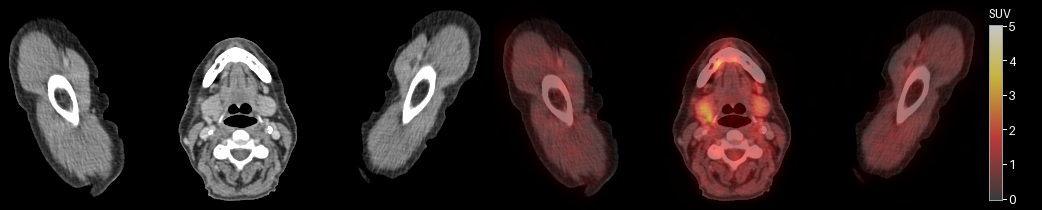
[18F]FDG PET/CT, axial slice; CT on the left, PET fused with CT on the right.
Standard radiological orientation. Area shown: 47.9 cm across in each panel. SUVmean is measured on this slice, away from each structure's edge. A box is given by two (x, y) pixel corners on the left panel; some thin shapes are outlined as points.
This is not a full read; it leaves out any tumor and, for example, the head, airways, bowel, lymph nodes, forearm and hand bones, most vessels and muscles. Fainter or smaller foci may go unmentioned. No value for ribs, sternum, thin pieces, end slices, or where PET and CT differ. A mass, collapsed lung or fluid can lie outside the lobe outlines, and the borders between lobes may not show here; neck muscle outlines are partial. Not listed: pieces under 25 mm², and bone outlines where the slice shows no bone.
Level of the middle cervical spine.
Left humerus, (402, 65)-(435, 123), mean SUV 0.7. The right humerus is at (48, 74)-(79, 126), mean SUV 0.7. The cervical vertebrae (parts of two levels) are at (233, 130)-(249, 140) and outline (228, 141) (238, 145) (227, 150) (234, 161) (241, 162) (250, 157) (253, 148) (243, 147) (251, 141) (254, 148) (262, 145) (267, 150) (267, 155) (262, 158) (253, 157) (239, 169) (227, 158) (214, 157) (214, 148) (217, 145) (225, 147).
Focal uptake at the level of the middle of the neck, right of the midline, in front of the spine, at (207, 105)-(217, 121): SUV up to 3.1 here.